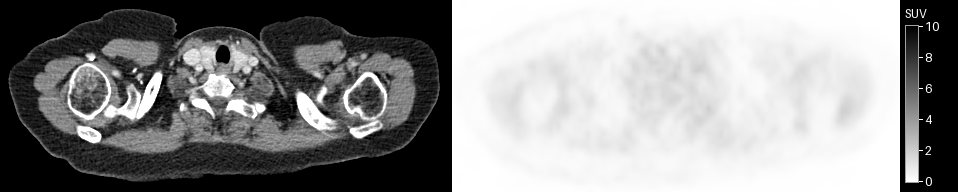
PET/CT with FDG, transverse slice; CT on the left, PET in inverted gray scale on the right.
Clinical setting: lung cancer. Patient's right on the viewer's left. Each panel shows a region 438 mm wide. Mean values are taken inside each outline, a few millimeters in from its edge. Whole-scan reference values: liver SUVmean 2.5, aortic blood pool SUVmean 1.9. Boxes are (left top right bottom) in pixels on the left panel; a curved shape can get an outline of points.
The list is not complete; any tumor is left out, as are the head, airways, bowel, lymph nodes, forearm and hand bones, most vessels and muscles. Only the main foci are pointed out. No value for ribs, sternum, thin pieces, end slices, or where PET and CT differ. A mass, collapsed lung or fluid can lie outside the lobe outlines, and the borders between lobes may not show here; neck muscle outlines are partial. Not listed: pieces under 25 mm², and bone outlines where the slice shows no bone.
Lower neck and top of the chest.
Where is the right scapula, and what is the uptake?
At (100 92 139 120) and (77 126 100 142); SUVmean 0.8.
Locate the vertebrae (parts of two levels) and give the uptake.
Outline 210,75 223,76 234,87 228,95 210,95 202,87 194,90 194,98 206,102 214,113 212,115 203,107 195,106 187,92 205,84 and (227 99 255 117) and (181 104 186 109); SUVmean 1.3.
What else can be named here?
Left thyroid lobe: (230 47 246 71)
Left clavicle: (299 95 336 130); SUVmean 0.6
Right clavicle: (136 72 160 118); SUVmean 0.4
Left scapula: (350 122 379 137) and (312 90 324 109); SUVmean 0.4
Left deep back muscles: (224 115 249 140); SUVmean 1.1
Right deep back muscles: (186 111 211 137); SUVmean 1.0
Left rib: (253 104 265 110)
Right humerus: (68 63 110 119); SUVmean 0.6
Right thyroid lobe: (200 46 215 70); SUVmean 1.4, below the liver
Left humerus: (344 72 386 122); SUVmean 0.6